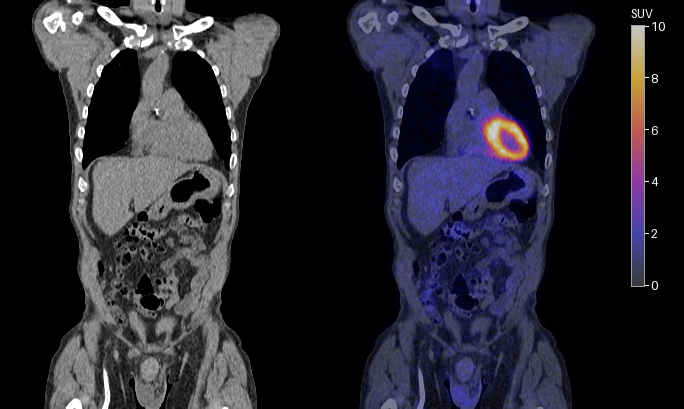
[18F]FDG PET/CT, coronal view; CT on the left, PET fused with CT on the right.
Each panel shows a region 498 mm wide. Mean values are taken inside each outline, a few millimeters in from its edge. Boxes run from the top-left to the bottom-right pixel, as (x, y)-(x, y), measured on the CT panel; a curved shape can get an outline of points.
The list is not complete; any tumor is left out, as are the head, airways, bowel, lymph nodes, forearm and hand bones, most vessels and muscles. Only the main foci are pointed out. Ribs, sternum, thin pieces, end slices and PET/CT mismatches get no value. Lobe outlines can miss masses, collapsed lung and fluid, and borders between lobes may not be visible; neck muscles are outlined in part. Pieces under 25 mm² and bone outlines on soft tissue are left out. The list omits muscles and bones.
The plane lies in the front part of the trunk.
On this slice:
Liver: (92, 156)-(200, 235); SUVmean 1.4
Right lower lobe: (82, 156)-(90, 166)
Right middle lobe: (82, 107)-(133, 158); SUVmean 0.4
Left upper lobe: (171, 53)-(229, 166); SUVmean 0.4
Right upper lobe: (89, 53)-(138, 108); SUVmean 0.4
Stomach: (142, 167)-(220, 220); SUVmean 1.1
Myocardium: outline (183, 114) (197, 120) (207, 129) (213, 144) (210, 157) (203, 160) (191, 157) (175, 142) (171, 130) (171, 122) (174, 118); SUVmean 9.8
Right atrium: (129, 101)-(151, 149); SUVmean 1.1
Left ventricle: (184, 126)-(209, 157); SUVmean 4.8
Right ventricle: (147, 103)-(191, 158); SUVmean 2.1
Aorta: (142, 54)-(168, 110); SUVmean 1.0
Pulmonary artery: (163, 88)-(181, 106); SUVmean 0.9